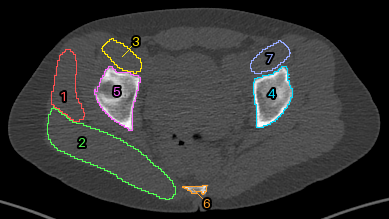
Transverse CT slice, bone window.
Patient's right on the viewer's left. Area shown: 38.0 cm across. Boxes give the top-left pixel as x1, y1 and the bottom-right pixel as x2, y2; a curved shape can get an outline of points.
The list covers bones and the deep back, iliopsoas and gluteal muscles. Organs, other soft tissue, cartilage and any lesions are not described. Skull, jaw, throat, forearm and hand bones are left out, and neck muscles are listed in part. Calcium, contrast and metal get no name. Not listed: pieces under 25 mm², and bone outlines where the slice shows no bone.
Pelvic level.
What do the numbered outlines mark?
1: right gluteus medius
2: right gluteus maximus
3: right iliopsoas
4: left ilium and acetabulum
5: right ilium and acetabulum
6: coccyx or lowest sacrum
7: left iliopsoas
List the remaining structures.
Left gluteus maximus: outline 336,109 341,131 332,145 274,171 240,193 219,190 231,166 242,157 279,135 317,122
Left gluteus medius: x1=291 y1=49 x2=337 y2=125
Left gluteus minimus: x1=287 y1=74 x2=306 y2=119
Right gluteus minimus: outline 85,66 89,69 93,97 104,116 96,113 80,93 79,77